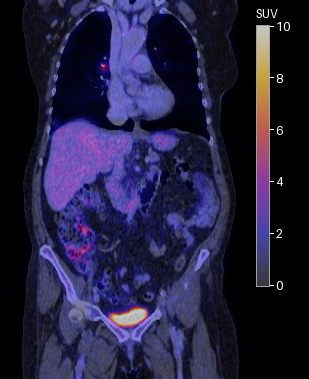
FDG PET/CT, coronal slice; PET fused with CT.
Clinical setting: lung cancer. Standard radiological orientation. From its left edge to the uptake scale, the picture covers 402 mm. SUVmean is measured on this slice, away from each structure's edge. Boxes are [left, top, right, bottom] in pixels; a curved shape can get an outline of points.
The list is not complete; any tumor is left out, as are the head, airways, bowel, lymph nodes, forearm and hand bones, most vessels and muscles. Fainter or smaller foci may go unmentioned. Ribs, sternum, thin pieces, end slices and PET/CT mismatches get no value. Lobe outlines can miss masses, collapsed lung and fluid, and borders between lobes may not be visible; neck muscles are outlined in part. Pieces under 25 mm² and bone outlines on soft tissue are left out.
The plane lies in the middle of the trunk.
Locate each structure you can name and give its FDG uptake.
Urinary bladder, [108, 308, 147, 325], peak above SUV 10, the top of the scale. The liver is at [44, 122, 132, 211], SUVmean 2.9. Left lower lobe, [141, 101, 208, 138], SUVmean 0.2, well below the liver. Right lower lobe [51, 96, 115, 130] and [124, 120, 132, 130]: SUVmean 0.6, well below the liver. Right middle lobe, [52, 71, 109, 106], SUVmean 0.7, well below the liver. Left upper lobe, [147, 15, 201, 104], SUVmean 0.4, well below the liver. Right upper lobe [58, 13, 109, 74]: SUVmean 0.5, well below the liver. Pancreas at [149, 152, 158, 162]. Stomach, [140, 133, 176, 149], SUVmean 2.7, similar to the liver. The left thyroid lobe is at [130, 0, 145, 8], SUVmean 1.8, below the liver. Right thyroid lobe: [119, 0, 129, 8]. Myocardium, outline 153,83 166,84 175,98 175,104 170,113 157,119 146,117 138,108 138,105 140,105 148,113 160,113 168,106 168,94 160,87 152,87 150,84, SUVmean 1.1, well below the liver. Left atrium: [136, 86, 147, 102]. The right atrium is at [107, 81, 132, 113], SUVmean 1.9, below the liver. Left ventricle, [140, 86, 168, 112], SUVmean 1.8, below the liver. The aorta is at [120, 28, 145, 67] and [122, 73, 139, 93], SUVmean 1.7, below the liver. Left external iliac or femoral artery at [160, 289, 165, 295]. Right external iliac artery at [93, 287, 95, 292]. Left external iliac or femoral vein at [157, 295, 165, 307]. The right external iliac or femoral vein is at [93, 293, 98, 301]. Inferior vena cava [112, 152, 123, 179] and [107, 107, 126, 125] and [108, 129, 121, 149]: SUVmean 1.8, below the liver. Portal and splenic vein: [144, 156, 149, 162]. Pulmonary artery [129, 54, 149, 72]: SUVmean 2.0, below the liver. Right gluteus medius [37, 268, 48, 303]: SUVmean 0.8. The right gluteus minimus is at [45, 259, 59, 303], SUVmean 0.7. The left iliopsoas is at [168, 257, 199, 325], SUVmean 0.9. Right iliopsoas outline 60,261 79,278 86,281 90,295 88,301 80,299 77,295 75,287 67,277 and [61, 323, 76, 342]: SUVmean 1.0. Left pubic bone, outline 157,308 160,311 160,316 150,322 143,330 140,334 140,340 131,339 132,330, SUVmean 2.2. The left ilium is at [196, 248, 208, 269], SUVmean 2.2. The right ilium, acetabulum and pubic bone are at outline 43,244 50,246 70,281 76,297 96,306 112,323 128,332 128,339 119,342 117,336 102,320 86,318 83,311 67,299 65,285 60,279 55,266 39,252, SUVmean 2.2. Left clavicle at [155, 0, 163, 5]. Right clavicle: [101, 0, 112, 5]. The right femur is at [68, 306, 82, 322]. Right ribs: [91, 6, 103, 12] and [76, 19, 81, 25] and [65, 34, 68, 38] and [61, 47, 64, 52] and [56, 62, 59, 67] and [54, 75, 57, 80] and [51, 88, 55, 95] and [49, 107, 51, 113] and [47, 126, 50, 132] and [39, 158, 41, 162]. Left ribs at [159, 8, 170, 14] and [180, 21, 184, 25] and [192, 36, 195, 42] and [197, 51, 199, 57] and [197, 68, 199, 74] and [197, 83, 201, 89] and [202, 99, 206, 106] and [206, 116, 209, 123] and [209, 135, 212, 143].
Focal uptake in the right lung field, in or next to the right upper lobe, at [101, 64, 106, 70]: peak SUV 5.5 in this picture.
There is also increased uptake at [79, 227, 88, 234] and [76, 246, 87, 256] (brightest of these: peak SUV 5.4 in this picture), outside the named organs.